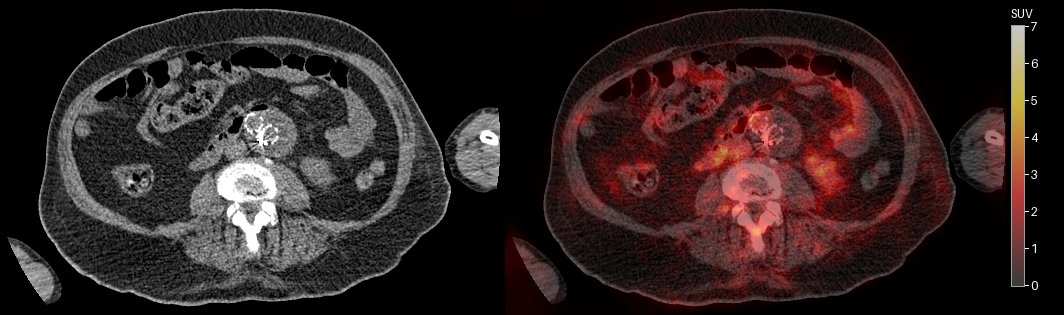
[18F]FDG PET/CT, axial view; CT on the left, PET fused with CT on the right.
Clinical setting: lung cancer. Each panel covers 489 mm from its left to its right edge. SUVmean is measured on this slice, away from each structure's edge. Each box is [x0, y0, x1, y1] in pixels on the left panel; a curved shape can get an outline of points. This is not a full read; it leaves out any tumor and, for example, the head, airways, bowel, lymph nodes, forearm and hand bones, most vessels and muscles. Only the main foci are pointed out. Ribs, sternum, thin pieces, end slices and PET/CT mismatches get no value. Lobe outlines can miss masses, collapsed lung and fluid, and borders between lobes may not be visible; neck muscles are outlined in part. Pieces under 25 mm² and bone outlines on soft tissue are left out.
Abdomen.
[{"structure": "left kidney", "location": "[301, 157, 333, 185]", "uptake": "mean SUV 3.0"}, {"structure": "aorta", "location": "[246, 112, 294, 155]", "uptake": "mean SUV 1.5"}, {"structure": "IVC", "location": "[224, 140, 246, 158]", "uptake": "mean SUV 2.6"}, {"structure": "left paraspinal muscles", "location": "[261, 220, 323, 268]", "uptake": "mean SUV 1.1"}, {"structure": "right paraspinal muscles", "location": "[186, 225, 245, 270]", "uptake": "mean SUV 0.9"}, {"structure": "left psoas muscle", "location": "[283, 169, 308, 205]", "uptake": "mean SUV 1.0"}, {"structure": "right psoas muscle", "location": "[190, 176, 217, 215]", "uptake": "mean SUV 1.3"}, {"structure": "vertebrae (parts of two levels)", "location": "[218, 163, 274, 201] and [263, 202, 277, 224] and [227, 203, 239, 219] and [232, 211, 269, 248]", "uptake": "mean SUV 1.7"}]